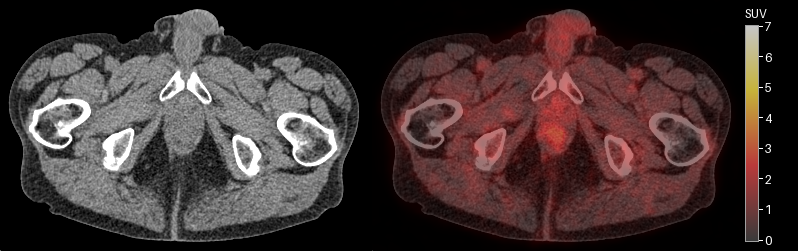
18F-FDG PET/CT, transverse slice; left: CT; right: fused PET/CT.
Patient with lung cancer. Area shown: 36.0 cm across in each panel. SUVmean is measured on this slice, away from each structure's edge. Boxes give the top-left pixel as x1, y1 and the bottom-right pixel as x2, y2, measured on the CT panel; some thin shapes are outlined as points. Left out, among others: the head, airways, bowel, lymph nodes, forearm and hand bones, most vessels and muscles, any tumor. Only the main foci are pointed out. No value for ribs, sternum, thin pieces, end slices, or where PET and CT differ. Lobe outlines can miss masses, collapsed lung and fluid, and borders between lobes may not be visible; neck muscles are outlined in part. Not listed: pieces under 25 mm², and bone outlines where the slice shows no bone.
Pelvic level.
[{"structure": "left gluteus maximus", "location": "x1=189 y1=172 x2=325 y2=228", "uptake": "mean SUV 0.8"}, {"structure": "right gluteus maximus", "location": "x1=41 y1=157 x2=159 y2=226", "uptake": "mean SUV 0.8"}, {"structure": "left iliopsoas muscle", "location": "x1=271 y1=81 x2=304 y2=105", "uptake": "mean SUV 0.9"}, {"structure": "right iliopsoas muscle", "location": "x1=66 y1=69 x2=102 y2=94", "uptake": "mean SUV 0.9"}, {"structure": "left ischium", "location": "x1=232 y1=135 x2=261 y2=177", "uptake": "mean SUV 1.3"}, {"structure": "left pubis", "location": "x1=188 y1=72 x2=210 y2=105", "uptake": "mean SUV 1.6"}, {"structure": "right ischium", "location": "x1=103 y1=129 x2=133 y2=169", "uptake": "mean SUV 1.3"}, {"structure": "right pubis", "location": "x1=160 y1=72 x2=184 y2=100", "uptake": "mean SUV 1.4"}, {"structure": "left femur", "location": "x1=277 y1=112 x2=336 y2=165", "uptake": "mean SUV 0.5"}, {"structure": "right femur", "location": "x1=29 y1=98 x2=90 y2=148", "uptake": "mean SUV 0.6"}]